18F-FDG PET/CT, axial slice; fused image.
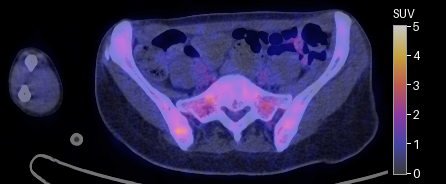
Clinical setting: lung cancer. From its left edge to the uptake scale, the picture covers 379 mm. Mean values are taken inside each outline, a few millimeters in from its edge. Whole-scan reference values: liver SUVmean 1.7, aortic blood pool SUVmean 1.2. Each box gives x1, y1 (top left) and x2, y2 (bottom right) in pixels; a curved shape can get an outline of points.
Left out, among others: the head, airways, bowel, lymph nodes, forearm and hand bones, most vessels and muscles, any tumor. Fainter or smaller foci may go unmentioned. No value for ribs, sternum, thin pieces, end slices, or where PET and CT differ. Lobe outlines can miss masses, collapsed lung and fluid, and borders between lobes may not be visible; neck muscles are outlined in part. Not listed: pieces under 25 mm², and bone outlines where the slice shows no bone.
Pelvis.
[{"structure": "left iliac vein", "location": "x1=259 y1=71 x2=274 y2=84"}, {"structure": "right iliac vein", "location": "x1=201 y1=75 x2=207 y2=82"}, {"structure": "left paraspinal muscles", "location": "x1=241 y1=126 x2=269 y2=153", "uptake": "mean SUV 0.5"}, {"structure": "right paraspinal muscles", "location": "x1=196 y1=126 x2=231 y2=153", "uptake": "mean SUV 0.5"}, {"structure": "left gluteus maximus", "location": "x1=301 y1=131 x2=312 y2=137"}, {"structure": "right gluteus maximus", "location": "x1=162 y1=135 x2=171 y2=142"}, {"structure": "left gluteus medius", "location": "outline 358,45 364,52 364,68 343,102 318,124 302,127 313,98 344,70", "uptake": "mean SUV 0.5"}, {"structure": "right gluteus medius", "location": "outline 110,63 118,66 154,103 166,128 151,124 133,107 111,74", "uptake": "mean SUV 0.7"}, {"structure": "left iliopsoas muscle", "location": "outline 333,37 335,48 328,67 300,90 292,90 270,76 268,63 281,54 297,57 298,78 321,65 329,54", "uptake": "mean SUV 0.7"}, {"structure": "right psoas muscle", "location": "x1=170 y1=57 x2=203 y2=85", "uptake": "mean SUV 0.8"}, {"structure": "right iliacus muscle", "location": "x1=153 y1=81 x2=177 y2=96"}, {"structure": "left iliac bone", "location": "outline 337,11 350,17 347,59 311,97 295,135 279,152 274,144 277,123 291,107 292,100 316,82 334,59", "uptake": "mean SUV 1.4"}, {"structure": "right iliac bone", "location": "outline 120,21 130,22 130,53 136,69 154,90 170,100 189,125 192,142 187,149 180,149 156,103 136,80 111,58 109,52 105,56 105,51 110,50 111,33", "uptake": "mean SUV 1.7"}, {"structure": "sacrum", "location": "x1=176 y1=76 x2=291 y2=139", "uptake": "mean SUV 1.8"}]